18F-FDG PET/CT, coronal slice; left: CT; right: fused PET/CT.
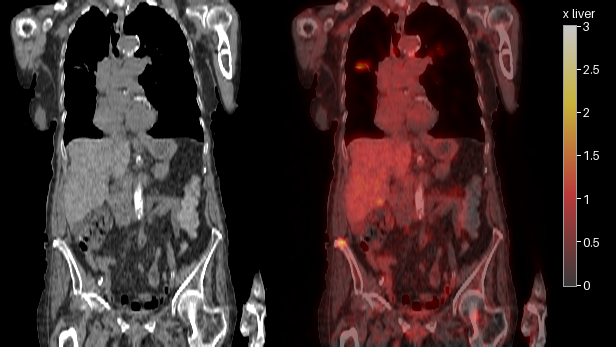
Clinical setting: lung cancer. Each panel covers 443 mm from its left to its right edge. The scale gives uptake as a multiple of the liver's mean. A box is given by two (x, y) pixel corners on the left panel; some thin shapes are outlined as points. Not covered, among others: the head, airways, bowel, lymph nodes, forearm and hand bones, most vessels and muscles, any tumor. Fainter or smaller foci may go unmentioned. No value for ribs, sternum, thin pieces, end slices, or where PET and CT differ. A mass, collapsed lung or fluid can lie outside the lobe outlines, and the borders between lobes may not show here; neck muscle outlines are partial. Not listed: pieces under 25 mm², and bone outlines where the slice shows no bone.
The plane lies in the middle of the trunk.
[{"structure": "urinary bladder", "location": "(125, 309)-(151, 318)", "uptake": "peak uptake 0.9 times the liver's mean"}, {"structure": "liver", "location": "(64, 138)-(129, 227)", "uptake": "mean uptake on this slice 1.0 times the whole liver's mean"}, {"structure": "left lower lobe", "location": "(149, 69)-(201, 140)", "uptake": "mean uptake 0.1 times the liver's"}, {"structure": "right lower lobe", "location": "(64, 125)-(101, 143)"}, {"structure": "right middle lobe", "location": "(64, 88)-(94, 137)", "uptake": "mean uptake 0.1 times the liver's"}, {"structure": "left upper lobe", "location": "(124, 3)-(190, 105)", "uptake": "mean uptake 0.2 times the liver's"}, {"structure": "right upper lobe", "location": "(64, 6)-(116, 93)", "uptake": "mean uptake 0.1 times the liver's"}, {"structure": "pancreas", "location": "(114, 178)-(129, 208) and (154, 163)-(167, 177)", "uptake": "mean uptake 0.6 times the liver's"}, {"structure": "stomach", "location": "(144, 138)-(176, 165) and (158, 169)-(167, 177)", "uptake": "mean uptake 0.5 times the liver's"}, {"structure": "myocardium", "location": "(128, 109)-(157, 130)"}, {"structure": "left atrium", "location": "(127, 97)-(144, 118)", "uptake": "mean uptake 0.7 times the liver's"}, {"structure": "right atrium", "location": "(92, 100)-(123, 133)", "uptake": "mean uptake 0.7 times the liver's"}, {"structure": "left ventricle", "location": "(130, 109)-(149, 124)", "uptake": "mean uptake 0.7 times the liver's"}, {"structure": "aorta", "location": "(107, 91)-(127, 108) and (120, 38)-(137, 49) and (134, 188)-(141, 215)", "uptake": "mean uptake 0.8 times the liver's"}, {"structure": "left iliac artery", "location": "(171, 272)-(173, 277)"}, {"structure": "right iliac artery", "location": "(97, 275)-(102, 283)"}, {"structure": "left iliac or femoral vein", "location": "(169, 278)-(173, 287)"}, {"structure": "right external iliac or femoral vein", "location": "(100, 281)-(104, 290)"}, {"structure": "inferior vena cava", "location": "(111, 131)-(124, 143)"}, {"structure": "portal and splenic vein", "location": "(115, 175)-(119, 177) and (107, 172)-(110, 174)"}, {"structure": "pulmonary artery", "location": "(111, 59)-(139, 87)", "uptake": "mean uptake 0.8 times the liver's"}, {"structure": "left gluteus medius", "location": "(215, 244)-(224, 305)", "uptake": "mean uptake 0.3 times the liver's"}, {"structure": "right gluteus medius", "location": "(50, 263)-(59, 299)", "uptake": "mean uptake 0.3 times the liver's"}, {"structure": "left gluteus minimus", "location": "(204, 259)-(214, 305)", "uptake": "mean uptake 0.3 times the liver's"}, {"structure": "right gluteus minimus", "location": "(57, 250)-(69, 299)", "uptake": "mean uptake 0.3 times the liver's"}, {"structure": "left iliopsoas", "location": "outline (207, 244) (210, 244) (207, 255) (184, 278) (182, 283) (177, 283) (174, 272) (171, 271) (168, 265) (168, 250) (173, 253) (176, 271) (178, 272) (183, 266) (192, 263) (193, 259) (198, 259) (206, 249)", "uptake": "mean uptake 0.3 times the liver's"}, {"structure": "right iliopsoas", "location": "(77, 263)-(96, 293) and (77, 322)-(82, 337)", "uptake": "mean uptake 0.4 times the liver's"}, {"structure": "left ilium and acetabulum", "location": "outline (213, 228) (219, 231) (220, 240) (217, 241) (212, 255) (209, 256) (206, 263) (202, 278) (202, 299) (197, 299) (196, 296) (187, 296) (176, 306) (172, 315) (171, 303) (177, 291) (180, 290) (181, 284) (187, 280) (196, 266) (202, 262) (202, 259) (206, 259) (209, 255)", "uptake": "mean uptake 0.5 times the liver's"}, {"structure": "left pubic bone", "location": "(144, 322)-(154, 330)"}, {"structure": "right ilium, acetabulum and superior pubic ramus", "location": "outline (58, 238) (59, 241) (63, 241) (66, 244) (80, 275) (81, 293) (88, 294) (91, 291) (97, 297) (101, 297) (109, 308) (102, 308) (101, 312) (97, 312) (96, 308) (91, 308) (84, 296) (74, 293) (73, 278) (70, 274) (70, 266) (66, 256) (58, 246) (53, 246) (53, 241) (57, 241)", "uptake": "mean uptake 0.7 times the liver's"}, {"structure": "right pubic bone", "location": "(117, 319)-(128, 330)"}, {"structure": "right clavicle", "location": "(55, 3)-(65, 8)"}, {"structure": "left femur", "location": "(178, 297)-(226, 346)", "uptake": "mean uptake 0.3 times the liver's"}, {"structure": "right femur", "location": "(59, 328)-(77, 346) and (84, 303)-(86, 308)", "uptake": "mean uptake 0.3 times the liver's"}, {"structure": "left humerus", "location": "(206, 6)-(231, 77)", "uptake": "mean uptake 0.3 times the liver's"}, {"structure": "right humerus", "location": "(17, 19)-(35, 37)", "uptake": "mean uptake 0.3 times the liver's"}, {"structure": "left scapula", "location": "(187, 6)-(208, 27)", "uptake": "mean uptake 0.4 times the liver's"}, {"structure": "right scapula", "location": "(43, 19)-(51, 27)"}, {"structure": "vertebra", "location": "(114, 0)-(124, 5)"}, {"structure": "right ribs", "location": "(82, 6)-(88, 15) and (69, 25)-(74, 33) and (62, 44)-(66, 52) and (60, 59)-(63, 65) and (61, 75)-(63, 83) and (60, 94)-(63, 102) and (62, 113)-(66, 121) and (61, 141)-(65, 158)"}, {"structure": "left ribs", "location": "(147, 0)-(156, 5) and (188, 44)-(191, 49) and (189, 59)-(192, 65) and (196, 97)-(201, 108) and (200, 119)-(203, 127) and (204, 144)-(207, 152)"}]
A focus of increased uptake lies in the right lung field, in or next to the right upper lobe, at (75, 63)-(83, 68); peak uptake 1.7 times the liver's mean.